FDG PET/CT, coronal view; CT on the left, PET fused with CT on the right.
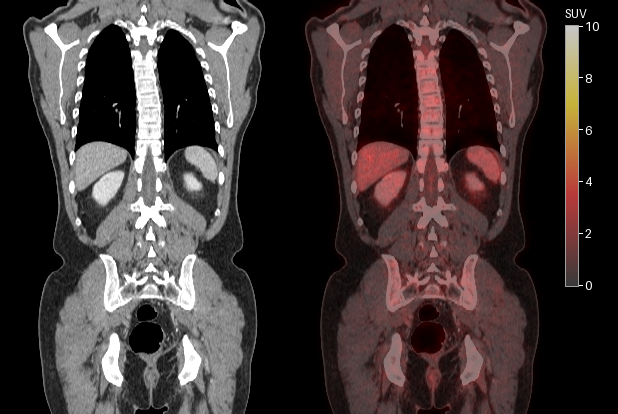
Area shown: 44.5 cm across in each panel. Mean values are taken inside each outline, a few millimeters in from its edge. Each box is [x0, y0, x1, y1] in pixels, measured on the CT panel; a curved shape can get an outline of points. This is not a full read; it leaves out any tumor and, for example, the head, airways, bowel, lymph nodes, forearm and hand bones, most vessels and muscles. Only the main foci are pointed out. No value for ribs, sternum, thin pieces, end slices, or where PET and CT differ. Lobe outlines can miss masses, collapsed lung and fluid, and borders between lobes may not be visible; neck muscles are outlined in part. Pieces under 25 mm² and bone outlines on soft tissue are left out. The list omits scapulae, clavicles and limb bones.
The plane lies in the back part of the trunk.
Left kidney: [183, 174, 201, 190]. Right kidney, [92, 170, 123, 203], SUVmean 2.4. Liver, [75, 142, 126, 190], SUVmean 2.5. The left lower lobe is at [157, 45, 217, 158], SUVmean 0.7. Right lower lobe [75, 60, 135, 156]: SUVmean 0.6. The left upper lobe is at [162, 30, 193, 55]. Right upper lobe, [86, 24, 130, 74], SUVmean 0.4. Spleen [185, 146, 217, 181]: SUVmean 2.4. Left deep back muscles [156, 219, 193, 267] and [146, 0, 163, 23]: SUVmean 0.8. The right deep back muscles are at [112, 225, 146, 271] and [122, 0, 139, 23], SUVmean 0.8. Left gluteus maximus, [203, 296, 242, 413], SUVmean 0.7. Right gluteus maximus [57, 294, 94, 413]: SUVmean 0.6. Left gluteus medius [193, 259, 218, 314]: SUVmean 0.8. Right gluteus medius [80, 259, 104, 314]: SUVmean 0.7. The right psoas is at [124, 178, 133, 201]. Left hip bone [178, 255, 195, 308] and [178, 335, 200, 385]: SUVmean 1.2. The right hip bone is at [100, 255, 119, 310] and [101, 333, 121, 385], SUVmean 1.3. The sacrum is at [119, 275, 146, 304] and [153, 275, 180, 304] and [136, 285, 162, 297], SUVmean 1.2. The vertebrae (parts of 17 levels) are at [141, 6, 145, 12] and [138, 17, 146, 25] and [125, 21, 162, 35] and [132, 36, 138, 44] and [148, 36, 155, 44] and [133, 51, 153, 65] and [134, 66, 154, 80] and [136, 79, 156, 95] and [136, 92, 159, 108] and [138, 109, 160, 123] and [137, 124, 160, 138] and [136, 140, 160, 156] and [134, 157, 143, 171] and [153, 157, 161, 171] and [156, 178, 161, 190] and [137, 180, 140, 190] and [131, 197, 173, 226] and [162, 215, 165, 226] and [136, 217, 139, 228] and [146, 227, 153, 239] and [148, 245, 154, 256] and [146, 264, 155, 271] and [164, 272, 165, 276], SUVmean 2.2. Right ribs: [115, 21, 123, 25] and [89, 32, 98, 40] and [125, 34, 130, 40] and [80, 49, 86, 57] and [131, 52, 133, 57] and [78, 62, 84, 70] and [77, 77, 81, 85] and [75, 92, 81, 102] and [73, 109, 77, 117] and [71, 127, 75, 136] and [70, 152, 74, 164] and [70, 182, 72, 192] and [76, 217, 79, 224]. The left ribs are at outline 167,21 174,22 183,30 189,32 194,40 179,29 169,27 168,25 163,25 164,22 and [156, 36, 162, 42] and [197, 49, 204, 57] and [153, 49, 156, 55] and [200, 62, 207, 68] and [153, 64, 155, 68] and [205, 75, 210, 83] and [208, 88, 214, 96] and [211, 103, 217, 113] and [214, 122, 218, 132] and [162, 140, 163, 145] and [218, 146, 222, 156] and [160, 163, 165, 169] and [219, 172, 223, 183] and [216, 210, 218, 214].